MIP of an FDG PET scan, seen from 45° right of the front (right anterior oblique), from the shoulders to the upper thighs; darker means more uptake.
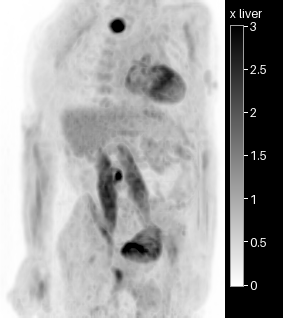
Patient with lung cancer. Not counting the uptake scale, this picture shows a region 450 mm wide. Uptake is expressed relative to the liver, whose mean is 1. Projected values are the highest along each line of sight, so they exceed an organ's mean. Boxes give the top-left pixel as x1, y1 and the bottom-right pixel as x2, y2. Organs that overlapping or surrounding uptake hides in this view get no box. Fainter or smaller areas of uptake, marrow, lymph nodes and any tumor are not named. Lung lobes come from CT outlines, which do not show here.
Heart, x1=110 y1=54 x2=186 y2=108, peak uptake 2.7 times the liver's mean. The liver is at x1=61 y1=99 x2=164 y2=168, projected value about 1.1 x the liver's mean. Left kidney, x1=135 y1=132 x2=169 y2=175, peak uptake 1.5 times the liver's mean. Right kidney, x1=93 y1=162 x2=125 y2=198, peak above 3 times the liver's mean, the top of the scale. Urinary bladder, x1=117 y1=224 x2=164 y2=265, peak above 3 times the liver's mean, the top of the scale.
A focus of increased uptake lies in the right lung field, in or next to the right upper lobe, at x1=109 y1=18 x2=126 y2=33; peak above 3 times the liver's mean, the top of the scale. Increased uptake over the right iliopsoas covers x1=97 y1=172 x2=116 y2=223 (peak uptake 2.8 times the liver's mean). Focal uptake over the right iliopsoas, at x1=101 y1=157 x2=110 y2=170: peak uptake 2.5 times the liver's mean. A focus of increased uptake lies over the left iliopsoas, at x1=131 y1=177 x2=144 y2=198; peak uptake 2.5 times the liver's mean. A focus of increased uptake lies over the left iliopsoas, at x1=126 y1=172 x2=135 y2=178; peak uptake 2.1 times the liver's mean. Focal uptake in the chest, left of the midline, at x1=140 y1=54 x2=150 y2=63: peak uptake 1.7 times the liver's mean.
Further increased uptake at x1=114 y1=269 x2=122 y2=280 (peak uptake 2.5 times the liver's mean) lies outside the named organs, though on this projection it may overlap them.